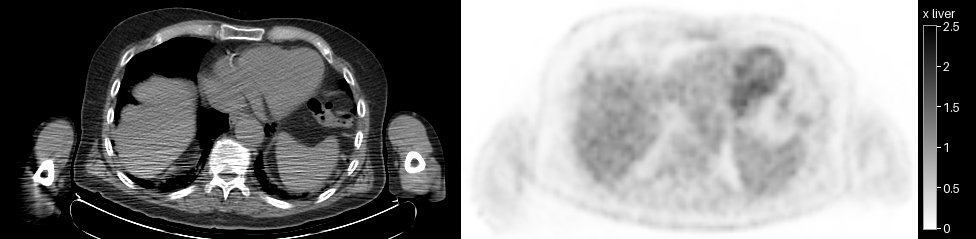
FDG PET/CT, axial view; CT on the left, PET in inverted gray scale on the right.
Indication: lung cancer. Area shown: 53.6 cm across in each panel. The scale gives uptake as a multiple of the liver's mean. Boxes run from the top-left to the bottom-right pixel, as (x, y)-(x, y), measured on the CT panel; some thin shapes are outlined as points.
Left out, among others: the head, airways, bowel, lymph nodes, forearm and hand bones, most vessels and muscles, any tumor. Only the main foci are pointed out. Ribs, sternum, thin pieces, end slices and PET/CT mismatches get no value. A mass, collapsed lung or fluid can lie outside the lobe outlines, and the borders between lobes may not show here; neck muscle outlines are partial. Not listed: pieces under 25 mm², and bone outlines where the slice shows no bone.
Level of the lung bases and upper abdomen.
| Structure | Location | Uptake |
|---|---|---|
| liver | (115, 79)-(194, 176) and (207, 84)-(215, 92) | mean uptake on this slice 1.0 times the whole liver's mean |
| left lower lobe | (255, 156)-(267, 182) | - |
| right lower lobe | (198, 108)-(228, 142) and (115, 90)-(135, 117) and (198, 143)-(211, 163) and (132, 178)-(151, 187) | mean uptake 0.4 times the liver's |
| right middle lobe | (119, 38)-(212, 91) | mean uptake 0.3 times the liver's |
| spleen | (275, 133)-(338, 190) | mean uptake 0.8 times the liver's |
| myocardium | outline (299, 49) (310, 50) (320, 58) (323, 64) (322, 80) (316, 91) (302, 105) (287, 115) (275, 117) (265, 108) (261, 91) (277, 65) | - |
| right atrium | (215, 67)-(247, 102) | - |
| left ventricle | (276, 56)-(316, 102) | mean uptake 1.1 times the liver's |
| right ventricle | (229, 45)-(294, 93) | mean uptake 0.7 times the liver's |
| aorta | (234, 117)-(264, 146) | mean uptake 0.9 times the liver's |
| inferior vena cava | (209, 93)-(236, 111) | - |
| left deep back muscles | (228, 192)-(270, 215) | mean uptake 0.5 times the liver's |
| right deep back muscles | (181, 189)-(221, 210) | mean uptake 0.4 times the liver's |
| left humerus | (405, 151)-(424, 172) | mean uptake 0.2 times the liver's |
| right humerus | (33, 160)-(54, 184) | mean uptake 0.2 times the liver's |
| sternum | (222, 25)-(263, 39) | - |
| vertebra | (210, 140)-(247, 173) and (205, 177)-(249, 197) | mean uptake 0.7 times the liver's |
| right ribs | (121, 50)-(132, 65) and (111, 80)-(119, 96) and (107, 109)-(113, 123) and (105, 138)-(112, 154) and (117, 172)-(133, 188) and (168, 186)-(193, 198) | - |
| left ribs | (344, 69)-(353, 84) and (357, 100)-(364, 116) and (355, 132)-(361, 147) and (348, 161)-(357, 174) and (317, 189)-(335, 202) and (265, 198)-(292, 208) | - |